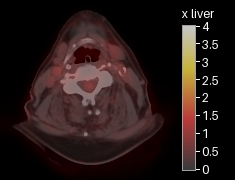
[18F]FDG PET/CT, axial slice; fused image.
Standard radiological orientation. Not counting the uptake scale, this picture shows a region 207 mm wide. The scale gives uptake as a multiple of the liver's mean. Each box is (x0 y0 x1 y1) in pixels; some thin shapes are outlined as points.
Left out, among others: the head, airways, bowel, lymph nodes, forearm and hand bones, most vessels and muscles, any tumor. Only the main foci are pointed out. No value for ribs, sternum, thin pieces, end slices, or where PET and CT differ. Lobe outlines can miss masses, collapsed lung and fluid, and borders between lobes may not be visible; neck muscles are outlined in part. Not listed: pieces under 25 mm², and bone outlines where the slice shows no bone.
Middle of the neck.
Anatomy and uptake:
- Cervical vertebra: (61 66 111 105)